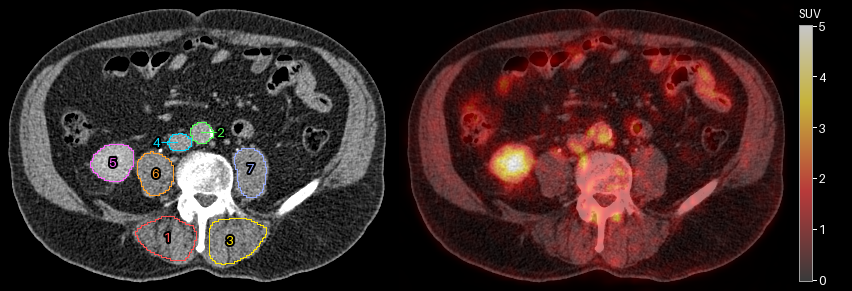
FDG PET/CT, axial slice; left: CT; right: fused PET/CT.
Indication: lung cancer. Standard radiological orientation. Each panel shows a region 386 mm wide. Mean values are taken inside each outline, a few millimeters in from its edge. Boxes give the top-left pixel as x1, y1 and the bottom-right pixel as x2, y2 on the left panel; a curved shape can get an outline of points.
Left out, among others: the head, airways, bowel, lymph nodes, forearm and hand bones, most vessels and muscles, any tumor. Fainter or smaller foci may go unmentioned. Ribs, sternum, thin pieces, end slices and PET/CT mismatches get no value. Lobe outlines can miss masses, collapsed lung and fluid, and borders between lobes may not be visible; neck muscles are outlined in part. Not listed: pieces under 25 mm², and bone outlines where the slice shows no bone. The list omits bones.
Lower abdomen, at the iliac crests.
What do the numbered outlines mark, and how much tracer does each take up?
1: right deep back muscles, SUVmean about 0.8
2: aorta, SUVmean about 2.4
3: left deep back muscles, SUVmean about 0.9
4: inferior vena cava, SUVmean about 1.7
5: right kidney, SUVmean about 3.6
6: right psoas, SUVmean about 0.9
7: left psoas, SUVmean about 0.9
Increased uptake in or close to the right kidney lies at x1=101 y1=154 x2=124 y2=172; peak over SUV 5, where the scale ends.